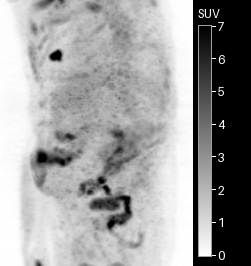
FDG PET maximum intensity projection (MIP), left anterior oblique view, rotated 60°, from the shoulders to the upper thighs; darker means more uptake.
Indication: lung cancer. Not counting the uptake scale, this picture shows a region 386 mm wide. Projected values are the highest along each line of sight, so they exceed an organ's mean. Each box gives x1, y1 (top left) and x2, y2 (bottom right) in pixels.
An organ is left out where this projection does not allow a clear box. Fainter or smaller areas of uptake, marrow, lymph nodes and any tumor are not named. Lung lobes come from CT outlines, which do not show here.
Liver x1=44 y1=71 x2=112 y2=162: projected value about SUV 2.6. Urinary bladder, x1=88 y1=196 x2=125 y2=231, peak above SUV 7, the top of the scale.
Focal uptake in the right lung field, in or next to the right middle lobe, at x1=48 y1=49 x2=63 y2=62: peak above SUV 7, the top of the scale. Focal uptake in or next to an elbow, forearm or hand, at x1=35 y1=260 x2=41 y2=265: peak SUV 6.0 in this picture. Focal uptake at the level of the chest, 18 cm right of the midline, at x1=33 y1=0 x2=55 y2=9: peak SUV 5.7 in this picture. A focus of increased uptake lies in the chest, right of the midline, at x1=53 y1=0 x2=66 y2=9; peak SUV 5.6 in this picture. There is a focus of increased uptake in the chest, right of the midline (peak SUV 4.8 in this picture), at x1=84 y1=1 x2=103 y2=14. There is a focus of increased uptake in the right arm or shoulder (peak SUV 4.0 in this picture), at x1=30 y1=22 x2=38 y2=35.
Further increased uptake at x1=79 y1=181 x2=94 y2=194, x1=92 y1=175 x2=107 y2=188 and x1=98 y1=184 x2=113 y2=196 (highest among them: peak above SUV 7, the top of the scale) lies outside the named organs, though on this projection it may overlap them. There is also increased uptake at x1=103 y1=128 x2=137 y2=176, x1=33 y1=149 x2=77 y2=168 and x1=114 y1=194 x2=132 y2=224 on this projection (highest among them: peak above SUV 7, the top of the scale).